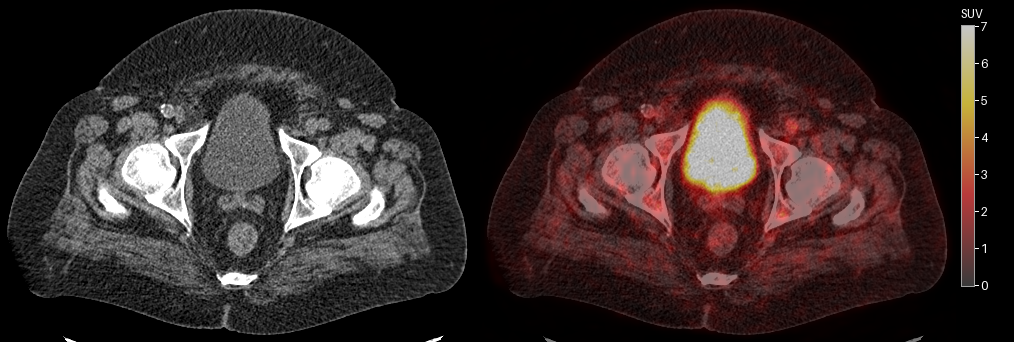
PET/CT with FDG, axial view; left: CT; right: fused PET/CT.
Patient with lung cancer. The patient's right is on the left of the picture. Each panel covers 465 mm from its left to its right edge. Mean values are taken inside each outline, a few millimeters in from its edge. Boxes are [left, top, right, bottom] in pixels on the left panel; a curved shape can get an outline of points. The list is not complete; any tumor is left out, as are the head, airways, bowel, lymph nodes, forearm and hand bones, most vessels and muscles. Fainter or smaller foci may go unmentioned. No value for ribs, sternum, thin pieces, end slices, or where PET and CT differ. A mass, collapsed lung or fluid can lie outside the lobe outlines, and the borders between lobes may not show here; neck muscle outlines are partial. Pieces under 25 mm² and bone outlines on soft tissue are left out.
The slice passes through the pelvis.
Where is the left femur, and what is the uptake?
At [306, 156, 384, 225]; SUVmean about 0.8.
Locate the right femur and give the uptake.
At [120, 143, 175, 195] and [98, 183, 126, 214]; SUVmean about 1.0.
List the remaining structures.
Right femoral artery: [161, 104, 173, 117]
Left femoral vein: [305, 119, 317, 133]
Right iliopsoas: [131, 113, 157, 133]; SUVmean about 0.8
Right gluteus medius: [75, 164, 103, 209]; SUVmean about 1.1
Left iliopsoas: [329, 130, 367, 157]; SUVmean about 1.0
Right hip bone around the acetabulum: outline 208,124 204,143 194,151 185,173 188,229 170,212 148,201 146,194 167,184 172,167 177,167 174,154 163,149 166,147 164,141 174,134 190,133; SUVmean about 1.7
Urinary bladder: [202, 95, 278, 190]; peak over SUV 7, where the scale ends
Right gluteus maximus: outline 66,208 73,208 98,227 121,236 179,245 202,271 205,289 194,294 128,264 64,246 55,237 55,224; SUVmean about 0.8
Left femoral artery: [318, 118, 330, 130]
Sacrum: [218, 273, 256, 284]
Left gluteus maximus: [260, 222, 424, 298]; SUVmean about 0.9
Left hip bone around the acetabulum: outline 280,128 291,138 313,145 319,151 319,157 302,170 300,181 305,187 307,184 315,199 331,207 327,215 312,218 287,232 285,224 294,204 295,181 291,159 278,138; SUVmean about 1.6
Right external iliac or femoral vein: [174, 108, 185, 123]